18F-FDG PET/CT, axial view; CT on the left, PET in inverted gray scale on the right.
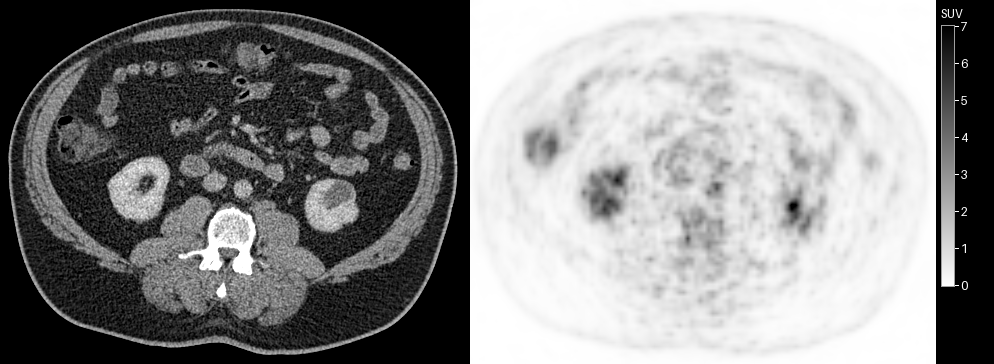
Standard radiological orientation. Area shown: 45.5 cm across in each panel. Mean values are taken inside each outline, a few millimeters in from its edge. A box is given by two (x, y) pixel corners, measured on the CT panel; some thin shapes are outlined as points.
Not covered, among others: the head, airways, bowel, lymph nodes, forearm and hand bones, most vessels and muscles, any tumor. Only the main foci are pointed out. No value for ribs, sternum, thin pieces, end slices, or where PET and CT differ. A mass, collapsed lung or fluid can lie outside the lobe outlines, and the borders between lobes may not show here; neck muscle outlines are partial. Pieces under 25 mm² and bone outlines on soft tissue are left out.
Abdomen.
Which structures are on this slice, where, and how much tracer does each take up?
Structures:
- Left kidney: (305, 179)-(358, 230); SUVmean 2.4
- Right kidney: (108, 157)-(168, 219); SUVmean 3.1
- Aorta: (234, 179)-(251, 198); SUVmean 3.3
- Inferior vena cava: (203, 171)-(225, 190); SUVmean 2.4
- Left deep back muscles: (231, 268)-(302, 321); SUVmean 0.8
- Right deep back muscles: (146, 260)-(216, 310); SUVmean 0.8
- Left psoas: (254, 202)-(296, 256); SUVmean 0.8
- Right psoas: (162, 197)-(208, 247); SUVmean 0.9
- Vertebrae (parts of two levels): (179, 208)-(254, 273) and (211, 259)-(221, 269) and (234, 260)-(242, 272) and (217, 285)-(225, 295); SUVmean 2.5
Increased uptake in or close to the left kidney lies at (317, 199)-(329, 222); peak above SUV 7, the top of the scale. On PET there is increased uptake at (121, 188)-(147, 214) and (135, 170)-(154, 185), in or next to the right kidney (brightest of these: peak SUV 6.4 in this picture).
There is also increased uptake at (77, 140)-(85, 153) (peak SUV 4.5 in this picture), outside the named organs.